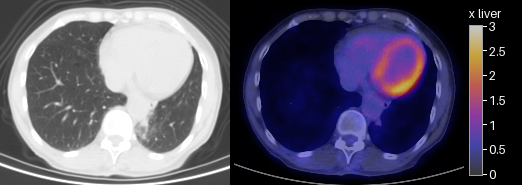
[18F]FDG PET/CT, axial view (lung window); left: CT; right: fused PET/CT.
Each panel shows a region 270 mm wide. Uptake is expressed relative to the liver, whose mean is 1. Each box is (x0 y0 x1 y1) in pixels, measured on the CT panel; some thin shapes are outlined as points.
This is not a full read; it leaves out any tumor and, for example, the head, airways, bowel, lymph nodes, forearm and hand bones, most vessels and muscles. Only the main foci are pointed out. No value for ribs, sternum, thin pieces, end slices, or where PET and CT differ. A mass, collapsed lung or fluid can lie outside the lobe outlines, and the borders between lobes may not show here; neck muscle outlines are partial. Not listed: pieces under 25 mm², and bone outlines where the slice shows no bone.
The slice passes through the chest.
Outlined structures:
- Left lower lobe: (136 76 201 153); mean uptake 0.3 times the liver's
- Right lower lobe: (25 44 126 150); mean uptake 0.3 times the liver's
- Right middle lobe: (39 21 113 59); mean uptake 0.2 times the liver's
- Left upper lobe: (189 48 201 76)
- Myocardium: outline 171,34 180,35 186,40 191,54 190,67 182,82 173,91 165,95 155,95 147,88 165,89 182,73 187,59 183,42 178,38 169,40 142,69 141,82 136,76 135,68 158,42; peak uptake 2.6 times the liver's mean
- Right atrium: (99 45 133 88); mean uptake 0.7 times the liver's
- Left ventricle: (141 39 186 89); mean uptake 1.1 times the liver's
- Right ventricle: (114 26 170 68); mean uptake 0.7 times the liver's
- Aorta: (129 98 147 118); mean uptake 0.6 times the liver's
- Inferior vena cava: (106 79 123 90)
- Left deep back muscles: (118 151 155 169); mean uptake 0.4 times the liver's
- Right deep back muscles: (76 151 110 167); mean uptake 0.3 times the liver's
- Vertebrae (parts of two levels): outline 115,110 119,110 129,117 131,127 128,134 128,144 120,144 124,140 122,134 128,129 126,124 118,116 111,116 106,122 108,114 and (103 139 109 143) and (101 143 128 162)
- Right ribs: (54 21 61 27) and (25 46 34 59) and (21 73 24 85) and (23 98 26 110) and (32 131 40 143) and (64 152 77 156)
- Left ribs: (172 19 184 32) and (200 55 207 69) and (202 82 206 97) and (196 107 200 122) and (179 136 191 150) and (149 154 161 158)